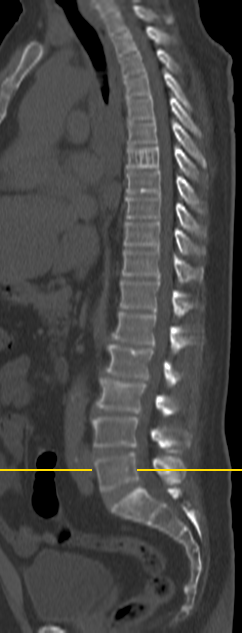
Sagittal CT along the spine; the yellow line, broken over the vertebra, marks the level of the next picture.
The slice is at L5.
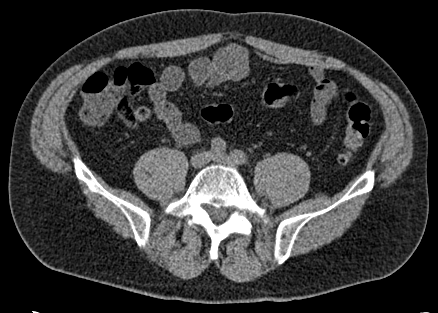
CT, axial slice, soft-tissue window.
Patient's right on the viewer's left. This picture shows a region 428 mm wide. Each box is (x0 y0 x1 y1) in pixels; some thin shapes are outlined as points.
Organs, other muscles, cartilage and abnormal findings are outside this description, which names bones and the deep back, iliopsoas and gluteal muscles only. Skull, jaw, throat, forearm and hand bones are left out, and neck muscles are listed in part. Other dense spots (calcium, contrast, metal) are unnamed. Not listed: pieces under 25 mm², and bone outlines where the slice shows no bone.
On this slice:
- L5 vertebra: outline 216,165 235,170 253,203 263,212 253,212 236,204 214,206 200,201 199,209 216,227 235,216 249,230 249,233 228,233 216,245 213,258 211,236 204,226 193,221 194,214 177,215 167,212 167,208 187,193 200,171
- Left ilium: outline 367,170 373,171 372,187 336,209 308,219 295,234 286,260 277,263 274,244 280,222 327,207 340,199
- Right ilium: outline 76,156 105,190 149,214 149,236 144,246 137,243 127,216 76,175 73,161
- Left deep back muscles: (224 237 270 280)
- Right deep back muscles: (153 222 207 275)
- Left gluteus medius: (294 196 366 253)
- Right gluteus medius: (83 193 130 238)
- Left psoas: (253 154 307 204)
- Left iliacus: (287 199 323 215)
- Right psoas: (136 148 187 198)
- Right iliacus: (111 188 141 203)